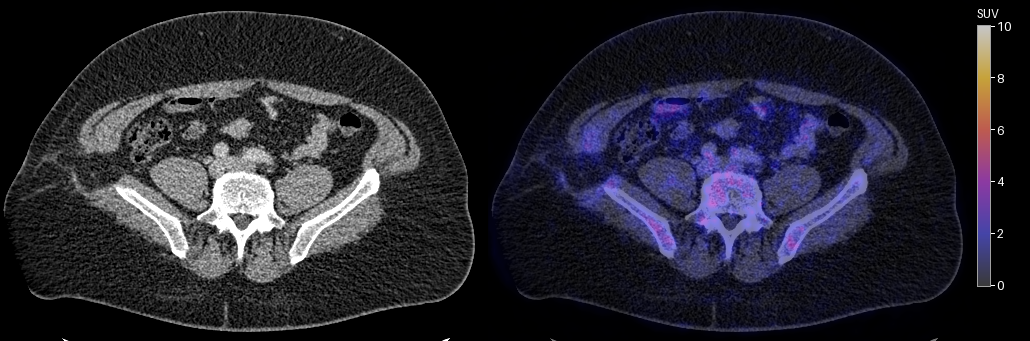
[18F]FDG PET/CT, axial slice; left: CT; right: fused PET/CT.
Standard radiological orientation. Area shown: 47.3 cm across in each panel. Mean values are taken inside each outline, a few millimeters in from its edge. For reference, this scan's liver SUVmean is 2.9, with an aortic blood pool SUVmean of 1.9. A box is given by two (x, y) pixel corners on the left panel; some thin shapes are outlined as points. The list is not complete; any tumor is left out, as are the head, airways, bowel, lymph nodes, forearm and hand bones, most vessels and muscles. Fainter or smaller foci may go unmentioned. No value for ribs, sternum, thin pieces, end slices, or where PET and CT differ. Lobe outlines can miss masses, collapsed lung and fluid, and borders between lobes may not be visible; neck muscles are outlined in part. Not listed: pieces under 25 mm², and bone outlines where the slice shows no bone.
The slice passes through the pelvis.
The left iliac artery is at (244, 148)-(274, 166), SUVmean 1.8, below the liver. Right iliac artery: (214, 142)-(228, 158). The left iliac vein is at (224, 157)-(256, 172), SUVmean 1.7, below the liver. Right common iliac vein at (209, 159)-(225, 176). Left deep back muscles (246, 239)-(285, 280): SUVmean 0.7. Right deep back muscles, (191, 231)-(234, 275), SUVmean 0.8. Left gluteus medius, (312, 197)-(380, 252), SUVmean 0.9. Right gluteus medius, outline (107, 191) (154, 222) (162, 231) (165, 243) (154, 243) (98, 206) (95, 196), SUVmean 0.8. Left iliopsoas, (275, 165)-(356, 216), SUVmean 0.9. Right iliopsoas, (123, 157)-(207, 210), SUVmean 1.1. Left ilium, outline (370, 167) (375, 167) (378, 172) (377, 191) (322, 229) (306, 255) (297, 263) (290, 263) (290, 250) (302, 224) (343, 202) (358, 188), SUVmean 2.0. Right ilium, outline (116, 183) (125, 183) (153, 206) (177, 219) (188, 245) (185, 257) (173, 254) (163, 230) (121, 197) (113, 186), SUVmean 2.3. The vertebra is at (198, 173)-(284, 257), SUVmean 2.2.